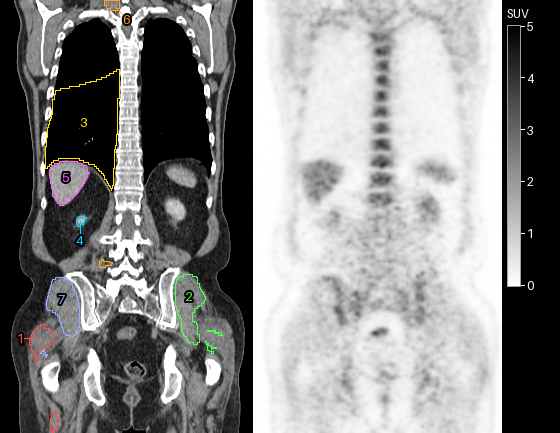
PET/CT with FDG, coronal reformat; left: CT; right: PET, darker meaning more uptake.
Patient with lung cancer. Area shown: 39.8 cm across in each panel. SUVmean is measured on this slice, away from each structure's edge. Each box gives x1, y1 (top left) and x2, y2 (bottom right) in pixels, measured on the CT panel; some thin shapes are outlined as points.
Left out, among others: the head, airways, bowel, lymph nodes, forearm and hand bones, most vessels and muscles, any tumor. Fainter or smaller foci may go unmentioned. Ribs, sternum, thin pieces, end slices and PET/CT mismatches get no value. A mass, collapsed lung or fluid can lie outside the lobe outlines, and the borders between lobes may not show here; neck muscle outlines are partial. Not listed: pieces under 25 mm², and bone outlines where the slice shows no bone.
The plane lies in the back part of the trunk.
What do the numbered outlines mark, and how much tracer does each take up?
1: right gluteus maximus, SUVmean 0.7
2: left gluteus medius, SUVmean 0.9
3: right lower lobe, SUVmean 0.3, well below the liver
4: right kidney
5: liver, SUVmean 2.1
6: right deep back muscles, SUVmean 1.1
7: right gluteus medius, SUVmean 0.9
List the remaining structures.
Left kidney: x1=165 y1=199 x2=185 y2=220; SUVmean 2.2, similar to the liver
Left lower lobe: x1=141 y1=52 x2=211 y2=181; SUVmean 0.3, well below the liver
Left upper lobe: x1=142 y1=19 x2=191 y2=57; SUVmean 0.4, well below the liver
Right upper lobe: x1=55 y1=19 x2=117 y2=89; SUVmean 0.4, well below the liver
Spleen: x1=165 y1=165 x2=196 y2=186; SUVmean 1.4, below the liver
Left deep back muscles: x1=142 y1=257 x2=162 y2=269 and x1=130 y1=0 x2=145 y2=10; SUVmean 1.1
Left gluteus maximus: x1=204 y1=332 x2=230 y2=363 and x1=210 y1=416 x2=213 y2=426
Left psoas: x1=144 y1=204 x2=155 y2=237
Right psoas: x1=99 y1=202 x2=112 y2=233
Left ilium: x1=159 y1=268 x2=178 y2=327; SUVmean 2.0
Left hip bone: x1=161 y1=345 x2=180 y2=402; SUVmean 1.4
Right ilium: x1=65 y1=272 x2=98 y2=329; SUVmean 2.0
Right hip bone: x1=84 y1=349 x2=105 y2=404; SUVmean 1.5
Sacrum: x1=94 y1=285 x2=117 y2=323 and x1=135 y1=285 x2=160 y2=321 and x1=118 y1=296 x2=141 y2=314; SUVmean 1.9
Left femur: x1=206 y1=358 x2=219 y2=385; SUVmean 0.4
Right femur: x1=41 y1=362 x2=58 y2=391; SUVmean 0.3
Left scapula: outline 205,0 210,4 208,21 211,32 211,72 207,72 208,67 211,65 209,26 203,15 195,12 192,6 193,4 201,6; SUVmean 1.2
Right scapula: outline 37,0 51,11 57,7 60,9 59,12 52,14 47,19 44,26 42,63 47,69 46,74 43,72 41,65 43,19 38,10; SUVmean 1.1
Vertebrae (parts of 18 levels): x1=122 y1=0 x2=127 y2=3 and x1=120 y1=6 x2=130 y2=16 and x1=129 y1=7 x2=145 y2=25 and x1=106 y1=11 x2=121 y2=25 and x1=118 y1=26 x2=138 y2=46 and x1=120 y1=45 x2=138 y2=59 and x1=120 y1=60 x2=136 y2=74 and x1=120 y1=75 x2=136 y2=89 and x1=118 y1=90 x2=136 y2=104 and x1=118 y1=105 x2=138 y2=119 and x1=118 y1=122 x2=139 y2=136 and x1=116 y1=137 x2=140 y2=151 and x1=116 y1=154 x2=141 y2=168 and x1=115 y1=172 x2=142 y2=188 and x1=114 y1=191 x2=141 y2=209 and x1=116 y1=214 x2=120 y2=222 and x1=134 y1=214 x2=139 y2=224 and outline 116,231 120,232 120,240 133,240 134,231 138,231 143,240 147,238 152,243 150,245 136,243 134,246 136,253 134,261 130,256 130,249 124,246 120,258 115,260 117,244 103,243 101,240 103,236 111,236 and x1=109 y1=249 x2=113 y2=256 and x1=139 y1=251 x2=142 y2=258 and x1=111 y1=257 x2=138 y2=276 and x1=139 y1=266 x2=142 y2=271 and x1=107 y1=268 x2=110 y2=273 and x1=110 y1=274 x2=142 y2=288; SUVmean 2.6
Right ribs: x1=79 y1=9 x2=104 y2=18 and x1=63 y1=21 x2=72 y2=29 and x1=112 y1=28 x2=116 y2=36 and x1=57 y1=32 x2=63 y2=42 and x1=55 y1=49 x2=60 y2=59 and x1=50 y1=66 x2=56 y2=78 and x1=47 y1=86 x2=53 y2=98 and x1=45 y1=107 x2=50 y2=119 and x1=41 y1=131 x2=45 y2=145 and x1=40 y1=163 x2=44 y2=175 and x1=40 y1=199 x2=44 y2=207
Left ribs: x1=150 y1=7 x2=166 y2=12 and x1=177 y1=17 x2=185 y2=23 and x1=138 y1=28 x2=142 y2=35 and x1=187 y1=30 x2=194 y2=36 and x1=139 y1=41 x2=141 y2=48 and x1=193 y1=47 x2=199 y2=55 and x1=198 y1=64 x2=204 y2=76 and x1=204 y1=84 x2=209 y2=98 and x1=206 y1=107 x2=210 y2=121 and x1=209 y1=133 x2=213 y2=145 and x1=212 y1=161 x2=214 y2=173 and x1=207 y1=197 x2=211 y2=207